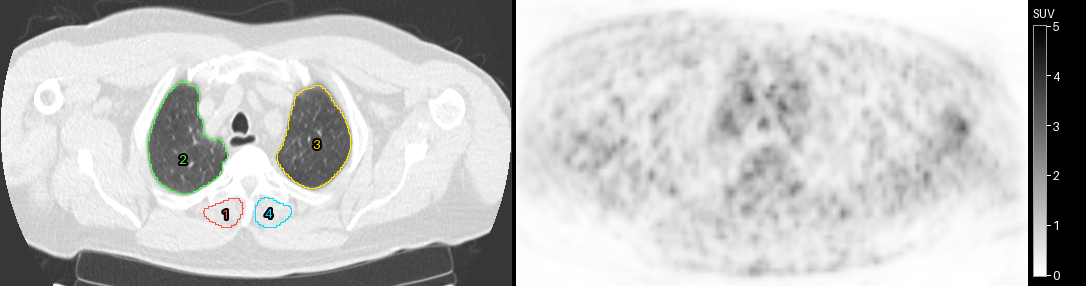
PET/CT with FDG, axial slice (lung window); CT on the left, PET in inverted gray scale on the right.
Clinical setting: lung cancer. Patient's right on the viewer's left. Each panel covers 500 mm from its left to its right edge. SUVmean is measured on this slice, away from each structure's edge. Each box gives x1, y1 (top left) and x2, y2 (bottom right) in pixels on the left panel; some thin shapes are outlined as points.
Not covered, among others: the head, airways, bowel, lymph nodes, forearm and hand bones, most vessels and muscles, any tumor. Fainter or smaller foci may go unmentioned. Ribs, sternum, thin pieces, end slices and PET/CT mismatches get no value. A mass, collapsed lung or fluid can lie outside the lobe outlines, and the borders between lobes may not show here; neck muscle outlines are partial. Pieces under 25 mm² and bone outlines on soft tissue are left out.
Chest.
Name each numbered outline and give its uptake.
1: right deep back muscles, SUVmean 1.1
2: right upper lobe, SUVmean 0.6
3: left upper lobe, SUVmean 0.6
4: left deep back muscles, SUVmean 0.9
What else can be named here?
Left humerus: x1=429 y1=89 x2=464 y2=129; SUVmean 1.1
Right humerus: x1=34 y1=79 x2=62 y2=113; SUVmean 0.6
Left scapula: outline 420,142 424,142 425,152 410,166 399,190 384,203 362,213 348,229 361,210 386,198 398,187 405,169 406,148; SUVmean 1.2
Right scapula: outline 81,150 89,152 93,174 104,194 128,210 139,226 108,204 94,182 82,172 78,162; SUVmean 1.3
Sternum: x1=212 y1=51 x2=284 y2=81
Vertebrae (parts of two levels): x1=231 y1=146 x2=268 y2=171 and outline 235,171 262,172 269,185 288,195 287,201 278,201 260,191 255,193 260,178 254,173 244,173 239,178 243,194 235,193 211,204 209,197 230,185 and x1=241 y1=200 x2=253 y2=225; SUVmean 1.3
Right ribs: x1=188 y1=60 x2=215 y2=81 and outline 169,71 173,76 154,109 145,141 138,147 135,139 138,118 158,83 and outline 227,167 231,171 229,180 187,208 163,204 155,193 188,197 215,183
Left ribs: x1=285 y1=61 x2=310 y2=84 and outline 337,77 347,89 367,129 364,151 351,170 354,154 351,114 and outline 270,168 303,191 328,195 327,199 311,204 285,192 268,178 267,171